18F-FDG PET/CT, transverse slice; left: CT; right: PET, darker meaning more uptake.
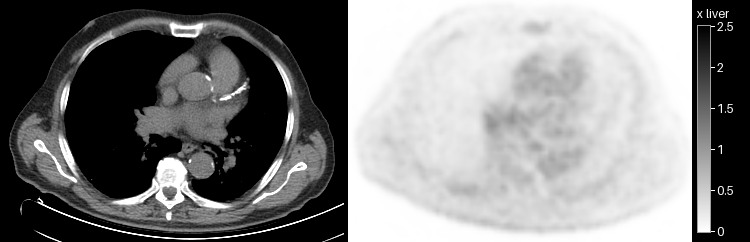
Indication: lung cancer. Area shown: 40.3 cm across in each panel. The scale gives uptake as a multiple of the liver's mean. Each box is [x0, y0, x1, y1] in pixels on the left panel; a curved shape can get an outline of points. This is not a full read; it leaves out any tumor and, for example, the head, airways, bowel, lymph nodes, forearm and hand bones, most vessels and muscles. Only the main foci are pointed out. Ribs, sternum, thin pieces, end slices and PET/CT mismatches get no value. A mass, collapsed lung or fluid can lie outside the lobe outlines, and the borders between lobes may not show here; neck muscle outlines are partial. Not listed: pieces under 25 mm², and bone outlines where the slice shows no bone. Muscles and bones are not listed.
The slice passes through the chest.
The left lower lobe is at [192, 155, 263, 201], mean uptake 0.4 times the liver's. Right lower lobe, [66, 125, 181, 196], mean uptake 0.4 times the liver's. Right middle lobe [65, 32, 191, 133]: mean uptake 0.2 times the liver's. Left upper lobe [224, 37, 287, 173]: mean uptake 0.3 times the liver's. Right upper lobe: [128, 32, 142, 36]. Left atrium: [180, 107, 216, 129]. Right atrium, [160, 59, 187, 91], mean uptake 0.7 times the liver's. The aorta is at [179, 71, 209, 99] and [188, 152, 214, 179], mean uptake 0.8 times the liver's. Junction of the right ventricular outflow tract and the main pulmonary artery, [205, 50, 239, 90], mean uptake 0.7 times the liver's. Pulmonary artery at [147, 123, 171, 133] and [229, 158, 233, 164].